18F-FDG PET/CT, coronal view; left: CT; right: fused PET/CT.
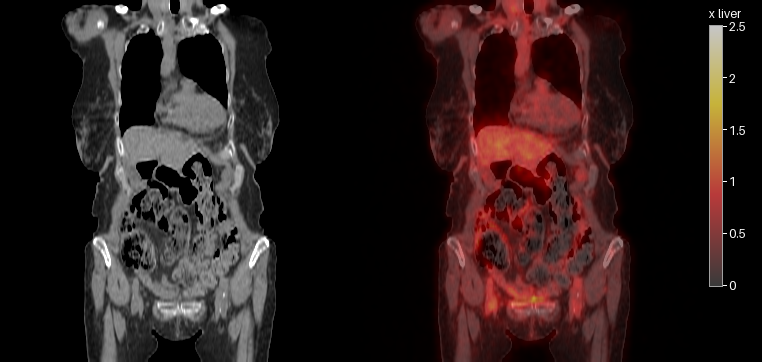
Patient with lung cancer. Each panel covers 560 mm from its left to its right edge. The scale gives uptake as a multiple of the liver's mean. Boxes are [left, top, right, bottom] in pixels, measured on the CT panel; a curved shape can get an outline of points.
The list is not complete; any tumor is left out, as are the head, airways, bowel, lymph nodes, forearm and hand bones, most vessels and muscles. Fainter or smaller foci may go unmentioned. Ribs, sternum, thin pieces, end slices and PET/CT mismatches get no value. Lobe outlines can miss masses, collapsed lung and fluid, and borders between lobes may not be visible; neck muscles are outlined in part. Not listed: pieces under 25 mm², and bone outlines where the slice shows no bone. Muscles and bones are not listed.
The plane lies in the front part of the trunk.
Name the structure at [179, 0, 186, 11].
Left lobe of the thyroid.
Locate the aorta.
At [161, 50, 175, 77].
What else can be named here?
Right ventricle: [166, 84, 211, 130]; about 0.6 x liver
Lower lobe of the right lung: [125, 106, 152, 124]
Right atrium: [155, 94, 162, 111]
Upper lobe of the right lung: [122, 31, 162, 89]; about 0.2 x liver
Left ventricle: [205, 103, 220, 121]
Heart muscle: [198, 97, 225, 127]
Upper lobe of the left lung: [179, 34, 226, 105]; about 0.2 x liver
Right external iliac or femoral artery: [131, 278, 138, 311]
Bladder: [171, 300, 175, 302]
Middle lobe of the right lung: [119, 87, 158, 130] and [149, 119, 151, 124]; about 0.2 x liver
Pulmonary artery: [181, 78, 191, 83]
Stomach with its contents: [153, 162, 194, 196]; about 0.7 x liver
Right lobe of the thyroid: [162, 0, 169, 15]
Liver: [122, 125, 199, 171]; mean uptake on this slice 1.0 times the whole liver's mean
Right external iliac or femoral vein: [138, 293, 142, 308]
Left external iliac or femoral vein: [215, 287, 222, 311]
Left external iliac or femoral artery: [220, 278, 227, 311]